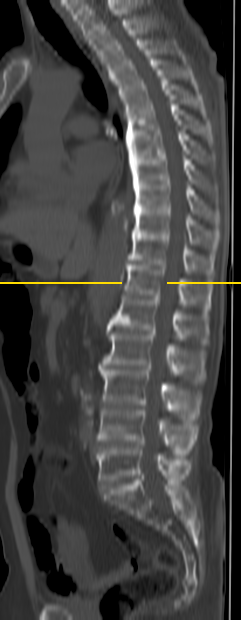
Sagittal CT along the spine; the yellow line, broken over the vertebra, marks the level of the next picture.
The line runs through the body of T12.
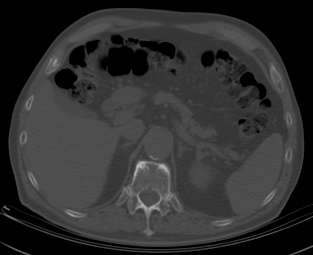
Axial CT, bone window.
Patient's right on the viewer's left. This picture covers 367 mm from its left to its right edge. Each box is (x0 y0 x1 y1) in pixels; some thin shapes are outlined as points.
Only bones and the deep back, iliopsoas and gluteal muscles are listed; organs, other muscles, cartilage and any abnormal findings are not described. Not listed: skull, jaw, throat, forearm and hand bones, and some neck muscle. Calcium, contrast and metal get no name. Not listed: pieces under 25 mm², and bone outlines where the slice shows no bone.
T12: (127 161 169 234). Left rib 7: (272 73 283 91). Left rib 8 at (286 113 291 125). Left rib 9 at (285 148 291 162). Left rib 10: (262 190 275 205). The left rib 11 is at (212 219 231 225). The left rib 12 is at (170 194 181 211). Right rib 7: (45 58 57 73). Right rib 8: (26 96 32 110). Right rib 9 at (20 131 26 144). Right rib 10 at (28 173 38 189). The right rib 11 is at (65 210 85 217). The right rib 12 is at (121 189 127 199). The left paraspinal muscles are at (153 215 205 233). Right paraspinal muscles at (90 209 143 231).